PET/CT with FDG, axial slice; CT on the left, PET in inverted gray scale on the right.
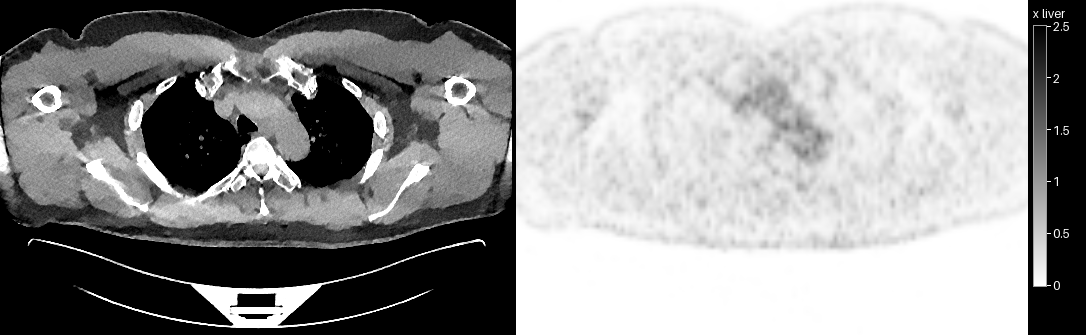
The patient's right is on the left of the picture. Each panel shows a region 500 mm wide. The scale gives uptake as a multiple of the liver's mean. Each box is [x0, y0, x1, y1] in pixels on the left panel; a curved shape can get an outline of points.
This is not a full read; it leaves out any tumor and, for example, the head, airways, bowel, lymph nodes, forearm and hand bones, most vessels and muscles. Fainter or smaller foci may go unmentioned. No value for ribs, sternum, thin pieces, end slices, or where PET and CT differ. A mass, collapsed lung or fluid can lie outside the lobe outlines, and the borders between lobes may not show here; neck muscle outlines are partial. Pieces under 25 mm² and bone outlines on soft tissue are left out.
Chest.
The left lower lobe is at outline 288,162 338,181 329,186 313,185 293,172. Left upper lobe [292, 78, 374, 180]: mean uptake 0.2 times the liver's. The right upper lobe is at [141, 80, 248, 191], mean uptake 0.2 times the liver's. Aorta, [238, 92, 309, 160], mean uptake 0.9 times the liver's. Left deep back muscles, [268, 185, 302, 215], mean uptake 0.3 times the liver's. Right deep back muscles [224, 185, 257, 215]: mean uptake 0.4 times the liver's. Left humerus [445, 75, 476, 105]: mean uptake 0.2 times the liver's. Right humerus, [30, 84, 60, 112], mean uptake 0.2 times the liver's. The left scapula is at outline 416,164 426,166 427,174 418,183 405,188 387,214 371,220 371,216 383,212 390,206, mean uptake 0.4 times the liver's. Right scapula, outline 90,161 99,161 109,177 119,184 132,201 146,205 145,211 126,203 105,181 93,178 86,169, mean uptake 0.3 times the liver's. The sternum is at [226, 57, 284, 78]. The vertebrae (parts of two levels) are at [244, 138, 274, 160] and [265, 161, 294, 191] and outline 250,162 255,162 252,171 260,178 260,181 252,178 237,191 232,191 230,189 232,182 249,168 and [261, 207, 268, 214], mean uptake 0.5 times the liver's. Right ribs at [195, 65, 221, 96] and [157, 77, 176, 93] and [129, 101, 142, 130] and outline 138,153 143,154 153,164 167,185 182,195 178,197 161,189 141,167 and outline 243,159 245,164 229,187 214,195 208,195 202,200 191,200 230,174. The left ribs are at [287, 60, 316, 96] and [343, 79, 360, 96] and [374, 114, 385, 138] and [360, 150, 380, 183] and [277, 158, 300, 185].